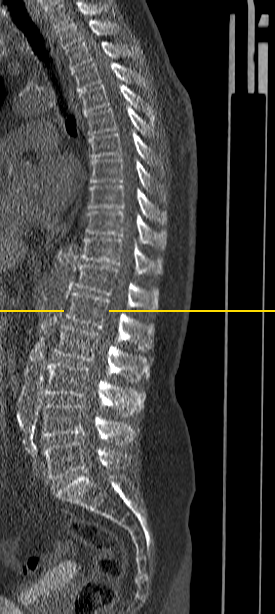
Sagittal CT along the spine; the yellow line, broken over the vertebra, marks the level of the next picture.
Level: L1.
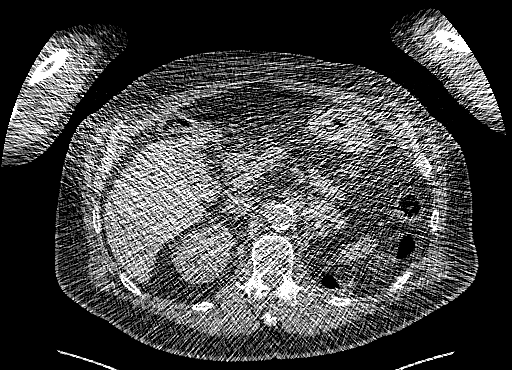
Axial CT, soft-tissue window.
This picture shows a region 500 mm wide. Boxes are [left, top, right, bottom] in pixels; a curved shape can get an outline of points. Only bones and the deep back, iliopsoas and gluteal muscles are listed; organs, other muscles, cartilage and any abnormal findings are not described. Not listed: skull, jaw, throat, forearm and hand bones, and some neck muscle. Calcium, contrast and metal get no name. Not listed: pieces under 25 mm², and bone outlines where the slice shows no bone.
Part of T12: [266, 314, 272, 320] and [279, 292, 285, 297]. L1 vertebra: [240, 235, 300, 302]. The left 10th rib is at [430, 211, 437, 229]. Left 11th rib at [393, 272, 410, 288]. Left 12th rib: [333, 297, 350, 305]. The right 10th rib is at [94, 210, 99, 231]. The right 11th rib is at [121, 275, 139, 294]. Right 12th rib at [192, 303, 211, 309]. Left deep back muscles: [280, 295, 347, 333]. Right deep back muscles at [195, 297, 262, 333]. Right psoas at [239, 264, 244, 274].